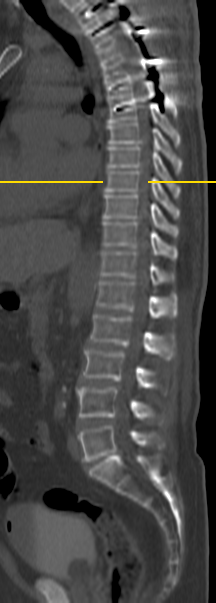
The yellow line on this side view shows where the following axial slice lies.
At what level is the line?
Level: T9.
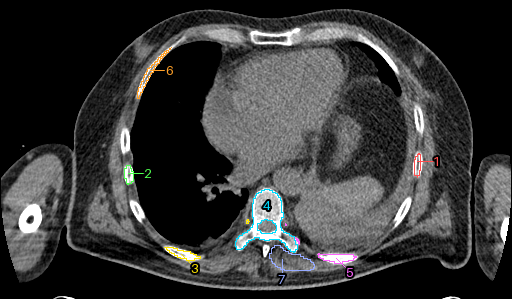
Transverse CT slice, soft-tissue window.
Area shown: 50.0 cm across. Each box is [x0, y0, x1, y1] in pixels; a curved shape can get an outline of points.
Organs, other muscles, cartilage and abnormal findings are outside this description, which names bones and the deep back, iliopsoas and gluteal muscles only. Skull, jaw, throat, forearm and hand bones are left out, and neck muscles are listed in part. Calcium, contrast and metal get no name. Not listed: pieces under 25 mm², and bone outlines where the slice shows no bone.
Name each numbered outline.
1: left rib
2: right rib
3: right rib
4: T9 vertebra
5: left rib
6: right rib
7: left deep back muscles
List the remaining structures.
Part of T8: [264, 244, 269, 255]
Sternum: [251, 31, 293, 44]
Left humerus: [501, 219, 506, 229]
Right humerus: [19, 203, 41, 232]
Right deep back muscles: [211, 244, 259, 269]
Right ribs: [121, 130, 128, 153] and [131, 201, 143, 223]
Left ribs: [363, 37, 397, 73] and [415, 107, 422, 133] and [394, 198, 410, 227]